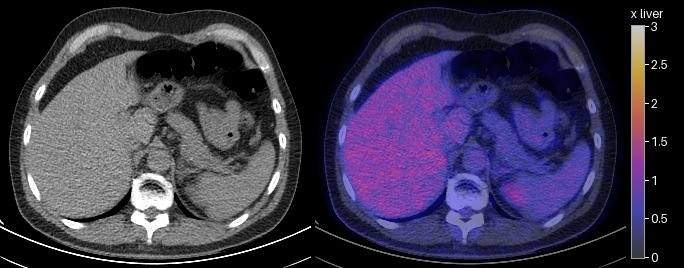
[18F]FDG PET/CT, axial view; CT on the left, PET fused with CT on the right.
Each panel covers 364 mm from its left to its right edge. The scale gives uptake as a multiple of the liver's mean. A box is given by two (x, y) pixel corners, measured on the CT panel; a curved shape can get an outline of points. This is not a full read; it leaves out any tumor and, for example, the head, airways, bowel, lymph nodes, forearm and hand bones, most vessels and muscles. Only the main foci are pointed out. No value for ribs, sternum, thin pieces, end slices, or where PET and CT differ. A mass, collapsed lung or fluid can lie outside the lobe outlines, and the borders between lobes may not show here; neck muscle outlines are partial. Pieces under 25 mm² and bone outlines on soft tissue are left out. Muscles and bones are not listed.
Level of the lung bases and upper abdomen.
Left adrenal gland: (178, 162)-(192, 177). Left kidney at (187, 187)-(192, 193). Liver (29, 50)-(156, 217): mean uptake on this slice 1.0 times the whole liver's mean. Left lower lobe: (175, 198)-(191, 216). Right lower lobe: (101, 194)-(128, 216). The pancreas is at outline (170, 112) (181, 113) (194, 123) (201, 142) (223, 163) (226, 170) (221, 170) (218, 166) (209, 167) (201, 162) (197, 165) (184, 156) (180, 148) (182, 136) (166, 121), mean uptake 0.6 times the liver's. Spleen, (197, 143)-(274, 218), mean uptake 0.7 times the liver's. Stomach (146, 80)-(183, 111): mean uptake 0.5 times the liver's. Aorta, (147, 149)-(171, 171), mean uptake 0.7 times the liver's. The inferior vena cava is at (127, 140)-(140, 149). The portal and splenic vein is at (120, 112)-(130, 119).